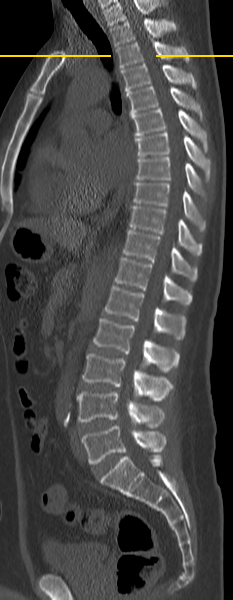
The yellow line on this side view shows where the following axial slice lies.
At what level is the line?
The line runs through the body of T3.
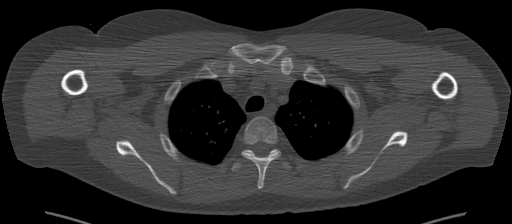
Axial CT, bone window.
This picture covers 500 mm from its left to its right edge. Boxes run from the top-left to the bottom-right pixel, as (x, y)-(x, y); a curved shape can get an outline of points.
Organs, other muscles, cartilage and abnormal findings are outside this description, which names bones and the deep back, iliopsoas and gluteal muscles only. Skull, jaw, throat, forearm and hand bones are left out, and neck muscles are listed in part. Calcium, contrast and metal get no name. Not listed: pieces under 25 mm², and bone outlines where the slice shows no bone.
The T3 vertebra is at (244, 117)-(277, 144) and outline (243, 151) (251, 152) (260, 159) (279, 151) (280, 155) (269, 161) (263, 172) (262, 187) (257, 185) (260, 176) (257, 165) (251, 159) (246, 158) (241, 153). Part of T4: (232, 163)-(240, 170) and (281, 162)-(290, 168). Left 1st rib: (303, 65)-(325, 82). The left 2nd rib is at (345, 85)-(359, 105). Left 3rd rib at (346, 129)-(362, 153). Right 1st rib: (195, 62)-(216, 78). Right 2nd rib at (164, 80)-(180, 101). Right 3rd rib: (160, 134)-(174, 156). The sternum is at (230, 43)-(285, 63). The left clavicle is at (278, 56)-(296, 74). The right clavicle is at (225, 61)-(237, 73). Left humerus: (431, 72)-(457, 99). The right humerus is at (61, 69)-(88, 95). The left scapula is at outline (397, 130) (404, 130) (407, 133) (404, 145) (392, 145) (386, 148) (365, 173) (345, 187) (352, 175) (371, 164). Right scapula at outline (122, 139) (131, 143) (156, 175) (175, 191) (174, 193) (161, 185) (136, 157) (123, 156) (118, 152) (116, 142). The left deep back muscles are at (268, 163)-(294, 188). Right deep back muscles: (228, 162)-(256, 188).